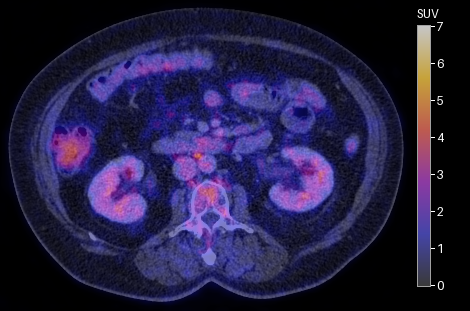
PET/CT with FDG, axial slice; PET fused with CT.
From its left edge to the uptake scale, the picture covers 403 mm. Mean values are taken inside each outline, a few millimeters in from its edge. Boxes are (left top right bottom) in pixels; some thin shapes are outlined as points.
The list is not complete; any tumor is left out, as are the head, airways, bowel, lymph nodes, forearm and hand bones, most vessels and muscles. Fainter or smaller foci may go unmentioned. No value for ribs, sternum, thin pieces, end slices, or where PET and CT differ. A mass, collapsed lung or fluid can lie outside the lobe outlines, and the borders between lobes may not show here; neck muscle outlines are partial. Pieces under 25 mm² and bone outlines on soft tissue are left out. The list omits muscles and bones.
Abdomen.
Outlined structures:
Left kidney: (269 147 333 210); mean SUV 2.4
Right kidney: (88 156 147 223); mean SUV 2.4
Pancreas: (176 130 198 135)
Aorta: (199 154 216 172); mean SUV 2.3
IVC: (172 156 196 180); mean SUV 2.2